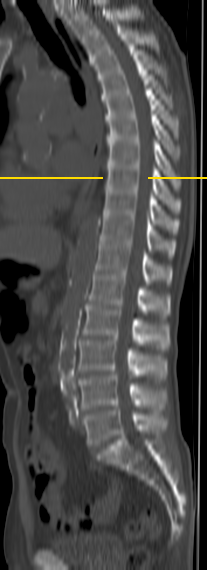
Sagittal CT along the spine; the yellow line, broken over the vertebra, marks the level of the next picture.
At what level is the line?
The line crosses the T9 vertebral body.
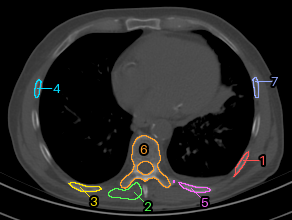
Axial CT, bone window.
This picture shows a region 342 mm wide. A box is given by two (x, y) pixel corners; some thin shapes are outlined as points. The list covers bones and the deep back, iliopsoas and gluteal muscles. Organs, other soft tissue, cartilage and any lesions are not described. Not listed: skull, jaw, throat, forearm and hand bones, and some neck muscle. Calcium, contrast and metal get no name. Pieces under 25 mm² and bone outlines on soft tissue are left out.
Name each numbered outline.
1: left 8th rib
2: right deep back muscles
3: right 9th rib
4: right 6th rib
5: left 9th rib
6: T9 vertebra
7: left 6th rib
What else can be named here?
Part of T8: (143, 185)-(146, 196)
Left 5th rib: (217, 33)-(237, 52)
Left 7th rib: (252, 116)-(259, 136)
Right 5th rib: (53, 39)-(69, 57)
Right 7th rib: (32, 111)-(38, 129)
Right 8th rib: (40, 144)-(51, 163)
Sternum: (125, 18)-(160, 29)
Left deep back muscles: (148, 182)-(184, 200)